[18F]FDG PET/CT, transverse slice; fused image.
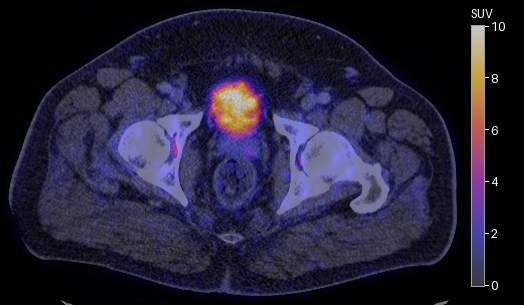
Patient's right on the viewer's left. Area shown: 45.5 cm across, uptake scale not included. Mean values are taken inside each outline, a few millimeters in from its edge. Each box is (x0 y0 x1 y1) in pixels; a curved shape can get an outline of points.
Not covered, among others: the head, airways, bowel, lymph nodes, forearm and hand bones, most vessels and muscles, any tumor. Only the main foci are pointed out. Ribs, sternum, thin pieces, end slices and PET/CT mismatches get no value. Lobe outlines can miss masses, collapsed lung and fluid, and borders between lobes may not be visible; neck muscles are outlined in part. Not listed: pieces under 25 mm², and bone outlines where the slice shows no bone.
Pelvic level.
The urinary bladder is at (211 82 258 133), peak above SUV 10, the top of the scale. Left external iliac or femoral artery: (317 92 330 103). The right external iliac or femoral artery is at (159 82 170 92). Left external iliac or femoral vein at (300 93 316 109). Right external iliac or femoral vein: (170 87 182 101). Left gluteus maximus (256 196 424 275): SUVmean 0.5. Right gluteus maximus (43 176 202 271): SUVmean 0.5. The right gluteus medius is at (59 132 98 185), SUVmean 0.7. The right gluteus minimus is at (96 150 112 174). The left iliopsoas is at (328 99 369 146), SUVmean 0.7. Right iliopsoas, (114 79 159 111), SUVmean 0.7. Left hip bone around the acetabulum, outline 274,113 280,118 304,122 318,129 315,137 299,144 296,160 300,167 302,162 311,176 327,184 326,191 305,198 281,214 277,210 290,188 290,144 274,126, SUVmean 1.4. Right hip bone around the acetabulum, outline 200,112 201,120 184,141 179,158 178,181 187,201 182,205 169,192 140,177 139,169 161,162 168,145 166,139 171,143 168,132 156,125 157,119, SUVmean 1.7. Coccyx or lowest sacrum: (220 233 241 243). The left femur is at (301 131 388 212), SUVmean 1.0. Right femur (117 120 169 171): SUVmean 0.9.